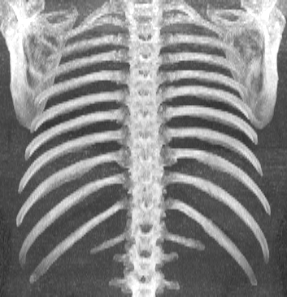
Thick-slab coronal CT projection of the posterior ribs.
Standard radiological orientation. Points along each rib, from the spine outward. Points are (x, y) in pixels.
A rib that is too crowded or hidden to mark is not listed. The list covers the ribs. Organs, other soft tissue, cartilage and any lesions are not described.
Right rib 1: (112, 7)
Right rib 2: (114, 21) (74, 32)
Right rib 3: (116, 39) (95, 42) (74, 47)
Right rib 4: (115, 56) (95, 59) (73, 64)
Right rib 5: (114, 75) (93, 76) (72, 84)
Right rib 6: (113, 96) (93, 98) (72, 105)
Right rib 7: (113, 114) (93, 117) (72, 124)
Right rib 8: (114, 136) (93, 138) (73, 145)
Right rib 9: (115, 155) (95, 160) (75, 171)
Right rib 10: (117, 178) (96, 185) (75, 197)
Right rib 11: (117, 206) (96, 221) (74, 237)
Right rib 12: (115, 240) (94, 249)
Left rib 1: (171, 5) (192, 11)
Left rib 2: (173, 19) (194, 22)
Left rib 3: (174, 39) (195, 39) (216, 43)
Left rib 4: (174, 57) (194, 57) (215, 60)
Left rib 5: (173, 75) (193, 74) (214, 77)
Left rib 6: (172, 91) (193, 89) (213, 94)
Left rib 7: (172, 111) (192, 111) (213, 114)
Left rib 8: (172, 132) (193, 132) (214, 137)
Left rib 9: (174, 154) (194, 153) (216, 162)
Left rib 10: (175, 177) (196, 182) (217, 192)
Left rib 11: (175, 203) (196, 216) (216, 232)
Left rib 12: (174, 237) (194, 243)